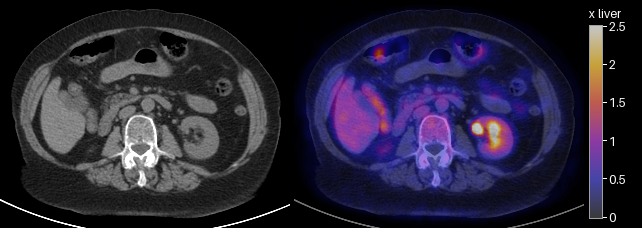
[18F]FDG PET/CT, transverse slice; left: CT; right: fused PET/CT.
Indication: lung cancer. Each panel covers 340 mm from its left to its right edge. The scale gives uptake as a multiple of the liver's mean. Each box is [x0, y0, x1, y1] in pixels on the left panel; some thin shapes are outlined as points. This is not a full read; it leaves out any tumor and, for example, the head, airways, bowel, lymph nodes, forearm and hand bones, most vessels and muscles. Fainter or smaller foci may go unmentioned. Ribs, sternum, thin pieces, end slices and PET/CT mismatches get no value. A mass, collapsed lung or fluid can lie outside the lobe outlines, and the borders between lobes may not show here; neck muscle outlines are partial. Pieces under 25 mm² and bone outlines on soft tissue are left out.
Abdominal level.
The gallbladder is at [60, 93, 87, 110]. The left kidney is at [181, 116, 218, 158], mean uptake 1.3 times the liver's. The liver is at [40, 83, 85, 152], here 1.0 times the whole liver's mean. The pancreas is at [109, 93, 134, 110], mean uptake 0.6 times the liver's. Stomach, [102, 48, 171, 79], mean uptake 0.4 times the liver's. The aorta is at [141, 98, 154, 111]. Inferior vena cava: [119, 106, 135, 117]. Left deep back muscles [147, 162, 195, 191]: mean uptake 0.3 times the liver's. Right deep back muscles, [90, 164, 135, 189], mean uptake 0.3 times the liver's. Left psoas [161, 126, 179, 154]: mean uptake 0.3 times the liver's. Right psoas, [103, 128, 119, 155], mean uptake 0.4 times the liver's. Vertebrae (parts of two levels) [115, 116, 173, 167] and [127, 156, 134, 167] and [145, 158, 152, 166] and [138, 172, 145, 185]: mean uptake 0.9 times the liver's.
On PET there is increased uptake at [178, 123, 188, 133] and [195, 122, 205, 145], in or next to the left kidney (brightest of these: peak over 2.5 x liver, where the scale ends).